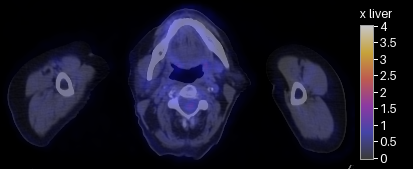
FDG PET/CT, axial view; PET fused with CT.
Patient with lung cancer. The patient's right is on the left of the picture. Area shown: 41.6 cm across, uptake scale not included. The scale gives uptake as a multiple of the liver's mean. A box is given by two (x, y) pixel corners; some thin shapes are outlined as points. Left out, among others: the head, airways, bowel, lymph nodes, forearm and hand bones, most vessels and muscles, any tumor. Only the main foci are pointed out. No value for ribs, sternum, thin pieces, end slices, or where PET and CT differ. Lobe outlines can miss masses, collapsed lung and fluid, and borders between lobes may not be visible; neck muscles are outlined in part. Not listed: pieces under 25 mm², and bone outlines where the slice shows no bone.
Level of the upper cervical spine.
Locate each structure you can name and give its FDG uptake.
[{"structure": "left humerus", "location": "(291, 82)-(305, 105)", "uptake": "mean uptake 0.3 times the liver's"}, {"structure": "right humerus", "location": "(56, 72)-(72, 96)", "uptake": "mean uptake 0.3 times the liver's"}, {"structure": "cervical vertebrae (parts of two levels)", "location": "outline (187, 85) (194, 87) (194, 97) (185, 97) (180, 94) (176, 101) (179, 108) (188, 117) (172, 107) (173, 100) (169, 95) (170, 91) (179, 92) and (168, 100)-(172, 107) and (198, 101)-(207, 109)"}]